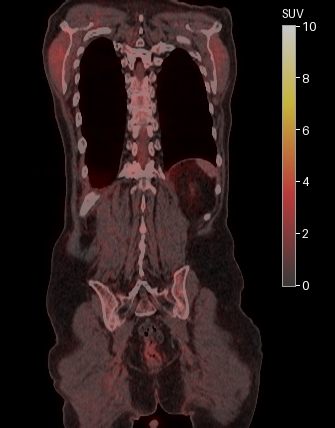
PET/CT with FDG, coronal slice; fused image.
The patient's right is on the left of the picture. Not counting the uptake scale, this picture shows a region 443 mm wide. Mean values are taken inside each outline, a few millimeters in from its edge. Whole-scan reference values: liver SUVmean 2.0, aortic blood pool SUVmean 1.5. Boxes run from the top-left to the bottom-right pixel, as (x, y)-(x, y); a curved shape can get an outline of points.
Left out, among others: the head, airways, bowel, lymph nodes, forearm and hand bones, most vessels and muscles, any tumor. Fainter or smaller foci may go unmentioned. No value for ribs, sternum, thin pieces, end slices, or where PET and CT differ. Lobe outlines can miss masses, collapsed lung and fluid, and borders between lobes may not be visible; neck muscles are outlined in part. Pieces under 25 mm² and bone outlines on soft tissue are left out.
The plane lies in the back part of the trunk.
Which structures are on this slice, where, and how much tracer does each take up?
Anatomy and uptake:
Left lower lobe: (157, 49)-(214, 168); SUVmean 0.3, well below the liver
Right lower lobe: (79, 68)-(125, 183); SUVmean 0.3, well below the liver
Right upper lobe: (79, 39)-(120, 89); SUVmean 0.3, well below the liver
Spleen: (196, 160)-(214, 175); SUVmean 1.2, below the liver
Left deep back muscles: (145, 190)-(183, 284) and (143, 23)-(162, 46); SUVmean 0.7
Right deep back muscles: (98, 190)-(139, 290) and (119, 19)-(136, 46); SUVmean 0.7
Left gluteus maximus: (184, 289)-(245, 410); SUVmean 0.7
Right gluteus maximus: (62, 302)-(129, 427); SUVmean 0.7
Left gluteus medius: (186, 270)-(200, 301); SUVmean 0.7
Right gluteus medius: (90, 293)-(100, 312); SUVmean 0.7
Left ilium: (171, 265)-(188, 318); SUVmean 1.4
Right ilium: (88, 280)-(117, 329); SUVmean 1.3
Sacrum: outline (137, 280) (146, 282) (151, 289) (155, 287) (157, 293) (167, 289) (166, 296) (173, 302) (173, 306) (175, 304) (173, 308) (174, 316) (171, 316) (160, 303) (157, 303) (156, 298) (141, 282) (134, 293) (130, 307) (124, 313) (124, 320) (118, 324) (115, 312) (121, 305) (119, 295) (128, 297) and (135, 300)-(155, 316); SUVmean 0.8
Left scapula: outline (215, 23) (220, 24) (220, 27) (208, 39) (208, 48) (213, 58) (215, 73) (214, 93) (210, 85) (210, 81) (213, 80) (213, 64) (207, 50) (207, 38) (202, 31) (201, 33) (199, 31) (192, 33) (187, 26) (190, 24) (195, 24) (196, 26) (198, 24) (203, 30) (208, 30); SUVmean 0.9
Right scapula: outline (62, 23) (66, 23) (70, 28) (73, 28) (77, 23) (80, 23) (83, 28) (84, 28) (85, 26) (87, 25) (87, 24) (91, 24) (88, 31) (86, 31) (85, 33) (83, 34) (83, 35) (81, 35) (80, 33) (80, 30) (78, 29) (77, 31) (74, 31) (71, 36) (71, 40) (70, 41) (70, 46) (69, 47) (69, 50) (64, 60) (64, 72) (63, 73) (63, 78) (64, 79) (64, 82) (65, 83) (65, 89) (64, 91) (63, 91) (62, 89) (62, 66) (63, 65) (63, 60) (65, 57) (65, 54) (67, 52) (67, 49) (70, 44) (70, 38) (67, 32) (65, 31) (64, 29) (62, 29) (61, 27) (61, 24)
Vertebrae (parts of 16 levels): (139, 15)-(142, 22) and (139, 28)-(141, 33) and (135, 38)-(143, 46) and (120, 43)-(161, 59) and (128, 58)-(134, 68) and (142, 60)-(152, 68) and (128, 77)-(148, 93) and (130, 92)-(152, 108) and (131, 109)-(152, 123) and (133, 126)-(139, 138) and (147, 126)-(152, 136) and (132, 143)-(136, 155) and (149, 143)-(153, 155) and (129, 160)-(157, 190) and (131, 188)-(133, 192) and (153, 188)-(155, 192) and (141, 195)-(144, 211) and (139, 216)-(145, 232) and (138, 235)-(144, 249) and (138, 248)-(143, 264) and (139, 265)-(142, 275); SUVmean 1.4
Right ribs: (84, 28)-(109, 40) and (113, 41)-(120, 50) and (77, 47)-(83, 55) and (121, 58)-(127, 67) and (74, 60)-(78, 68) and (76, 73)-(78, 82) and (124, 73)-(129, 83) and (74, 94)-(78, 104) and (76, 113)-(81, 127) and (128, 120)-(130, 130) and (78, 137)-(86, 151) and (127, 141)-(130, 149) and (119, 163)-(130, 177) and (82, 165)-(87, 175) and (80, 193)-(98, 213)
Left ribs: (177, 38)-(188, 42) and (162, 43)-(173, 52) and (189, 53)-(199, 59) and (153, 58)-(161, 65) and (200, 66)-(205, 76) and (149, 71)-(155, 82) and (204, 83)-(209, 93) and (150, 86)-(153, 97) and (209, 103)-(211, 114) and (152, 103)-(155, 112) and (153, 120)-(157, 130) and (212, 128)-(216, 138) and (154, 141)-(159, 149) and (217, 154)-(220, 164) and (158, 167)-(164, 177) and (215, 184)-(219, 192) and (204, 214)-(209, 219)